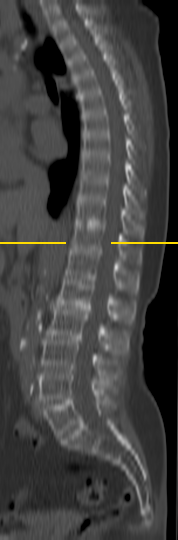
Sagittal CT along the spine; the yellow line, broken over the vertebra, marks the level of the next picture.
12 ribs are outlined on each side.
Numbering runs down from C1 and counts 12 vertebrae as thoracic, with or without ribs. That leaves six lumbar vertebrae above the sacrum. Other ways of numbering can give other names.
The slice is at T12.
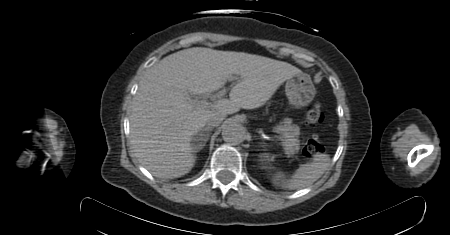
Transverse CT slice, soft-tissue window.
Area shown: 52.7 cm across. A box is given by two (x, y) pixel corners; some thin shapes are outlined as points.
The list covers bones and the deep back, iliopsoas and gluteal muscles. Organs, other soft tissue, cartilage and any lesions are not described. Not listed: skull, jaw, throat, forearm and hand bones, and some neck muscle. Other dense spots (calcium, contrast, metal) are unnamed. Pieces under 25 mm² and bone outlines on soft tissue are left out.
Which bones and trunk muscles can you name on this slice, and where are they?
The T12 vertebra is at (211, 145)-(241, 196). Left rib 8 at (330, 76)-(337, 88). Left rib 9 at (338, 104)-(342, 116). The left rib 10 is at (333, 143)-(342, 161). Left rib 11: (289, 188)-(309, 198). Left rib 12 at (242, 174)-(260, 190). Right rib 8 at (145, 58)-(154, 66). The right rib 9 is at (131, 84)-(136, 94). The right rib 10 is at (124, 119)-(128, 133). Right rib 11: (138, 164)-(151, 179). The right rib 12 is at (187, 171)-(209, 185). Left humerus: (407, 144)-(433, 166). Left paraspinal muscles: (228, 191)-(279, 211). The right paraspinal muscles are at (166, 187)-(218, 204).